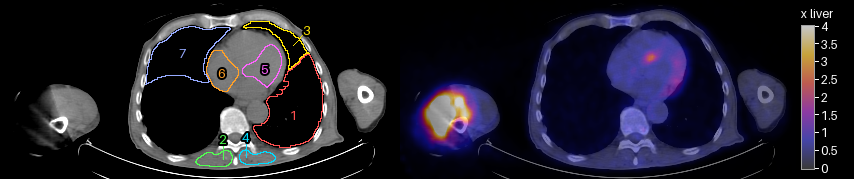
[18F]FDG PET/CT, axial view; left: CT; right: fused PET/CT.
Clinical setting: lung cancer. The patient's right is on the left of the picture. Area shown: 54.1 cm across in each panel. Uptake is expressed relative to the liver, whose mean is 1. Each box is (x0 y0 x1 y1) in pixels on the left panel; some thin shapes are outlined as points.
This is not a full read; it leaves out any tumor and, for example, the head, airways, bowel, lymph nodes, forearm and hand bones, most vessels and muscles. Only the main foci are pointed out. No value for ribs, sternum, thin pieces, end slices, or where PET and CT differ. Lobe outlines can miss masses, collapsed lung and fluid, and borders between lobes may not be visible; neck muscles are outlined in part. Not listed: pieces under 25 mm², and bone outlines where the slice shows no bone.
Chest.
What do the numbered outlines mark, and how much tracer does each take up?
1: lower lobe of the left lung, about 0.2 x liver
2: right paraspinal muscles, about 0.5 x liver
3: upper lobe of the left lung, about 0.2 x liver
4: left paraspinal muscles, about 0.4 x liver
5: left ventricle, about 0.8 x liver
6: right atrium, about 0.7 x liver
7: middle lobe of the right lung, about 0.2 x liver
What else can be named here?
Lower lobe of the right lung: (141 76 232 153); about 0.2 x liver
Heart muscle: outline 266,38 277,40 284,48 287,57 283,79 272,90 268,87 277,77 282,65 281,53 274,44 265,45 254,60 241,66 251,50; up to 2.6 x liver
Left atrium: (234 77 265 96); about 0.7 x liver
Right ventricle: (222 31 266 66); about 0.7 x liver
Aorta: (247 101 267 124); about 0.6 x liver
Left humerus: (358 86 372 102); about 0.2 x liver
Right humerus: (55 117 67 131)
Sternum: (208 16 235 27)
Vertebrae (parts of two levels): (221 108 248 135) and (219 140 255 152) and (233 158 236 164); about 0.8 x liver
Right ribs: (144 51 149 64) and (141 75 145 87) and (136 92 141 103) and (136 111 141 121) and (142 134 150 145) and (168 156 184 161)
Left ribs: (302 40 310 51) and (316 63 321 74) and (322 83 327 94) and (323 103 326 116) and (314 128 321 140) and (282 148 298 154)
An area of increased uptake lies at the level of the chest, 26 cm right of the midline, covering (20 87 74 142); peak above the display maximum of 4 x liver.